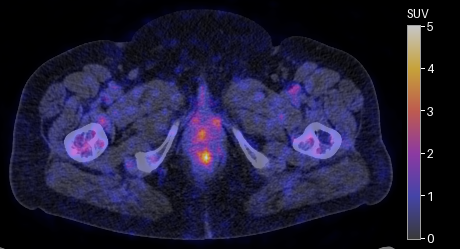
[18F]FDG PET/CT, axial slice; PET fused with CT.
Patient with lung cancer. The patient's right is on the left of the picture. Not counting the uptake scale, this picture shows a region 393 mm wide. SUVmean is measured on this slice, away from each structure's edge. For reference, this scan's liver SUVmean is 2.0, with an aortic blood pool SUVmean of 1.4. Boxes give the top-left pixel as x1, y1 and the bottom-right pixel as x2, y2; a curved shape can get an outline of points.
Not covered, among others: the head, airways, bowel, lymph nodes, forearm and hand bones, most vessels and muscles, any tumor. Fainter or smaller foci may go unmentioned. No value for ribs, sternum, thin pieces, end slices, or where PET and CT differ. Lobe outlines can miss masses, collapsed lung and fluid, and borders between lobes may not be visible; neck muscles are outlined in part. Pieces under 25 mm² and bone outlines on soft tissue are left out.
Pelvis.
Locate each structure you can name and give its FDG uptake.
Structures:
Left gluteus maximus: x1=249 y1=158 x2=365 y2=214; SUVmean about 0.4
Right gluteus maximus: x1=49 y1=162 x2=168 y2=217; SUVmean about 0.4
Right iliopsoas: x1=90 y1=109 x2=104 y2=123
Left inferior pubic (ischiopubic) ramus and ischium: outline 233,127 240,132 250,147 268,158 268,166 265,168 253,166 242,151; SUVmean about 0.5
Right inferior pubic (ischiopubic) ramus and ischium: outline 176,121 177,131 165,157 151,171 141,171 136,163 136,153 152,152 160,147; SUVmean about 0.9
Left femur: x1=293 y1=122 x2=341 y2=158; SUVmean about 1.1
Right femur: x1=64 y1=123 x2=107 y2=162; SUVmean about 1.4